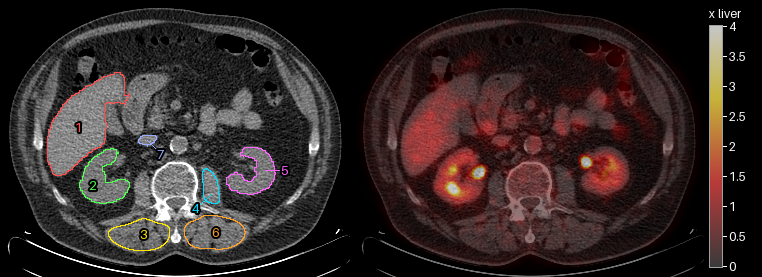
FDG PET/CT, axial slice; left: CT; right: fused PET/CT.
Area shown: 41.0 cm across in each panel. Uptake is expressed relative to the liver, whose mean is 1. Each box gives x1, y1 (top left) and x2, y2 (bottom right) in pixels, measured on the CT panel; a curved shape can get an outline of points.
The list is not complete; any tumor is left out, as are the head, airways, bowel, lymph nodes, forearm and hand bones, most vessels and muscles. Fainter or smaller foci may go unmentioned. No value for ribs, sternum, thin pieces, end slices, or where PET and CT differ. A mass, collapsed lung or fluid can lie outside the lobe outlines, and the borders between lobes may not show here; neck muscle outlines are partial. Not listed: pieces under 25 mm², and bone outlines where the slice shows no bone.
The slice passes through the abdomen.
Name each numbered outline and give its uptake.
1: liver, here 0.9 times the whole liver's mean
2: right kidney, mean uptake 1.9 times the liver's
3: right deep back muscles, mean uptake 0.3 times the liver's
4: left psoas, mean uptake 0.2 times the liver's
5: left kidney, mean uptake 1.2 times the liver's
6: left deep back muscles, mean uptake 0.2 times the liver's
7: inferior vena cava
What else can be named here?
Gallbladder: x1=105 y1=103 x2=122 y2=133; mean uptake 0.3 times the liver's
Pancreas: x1=148 y1=94 x2=171 y2=128; mean uptake 0.7 times the liver's
Stomach: x1=129 y1=72 x2=169 y2=98; mean uptake 0.3 times the liver's
Aorta: x1=170 y1=135 x2=187 y2=153; mean uptake 0.8 times the liver's
Right psoas: x1=134 y1=175 x2=149 y2=207; mean uptake 0.2 times the liver's
Vertebrae (parts of two levels): x1=151 y1=162 x2=217 y2=220 and x1=162 y1=212 x2=169 y2=219 and x1=171 y1=230 x2=179 y2=242; mean uptake 0.5 times the liver's
Right rib: x1=53 y1=187 x2=64 y2=203
Left ribs: x1=310 y1=144 x2=318 y2=153 and x1=287 y1=191 x2=300 y2=203
Increased uptake in or close to the left kidney lies at x1=227 y1=156 x2=238 y2=167 and x1=256 y1=160 x2=261 y2=168; brightest of these: peak above 4 times the liver's mean, the top of the scale. On PET there is increased uptake at x1=91 y1=181 x2=107 y2=196, x1=94 y1=165 x2=103 y2=174 and x1=117 y1=166 x2=131 y2=178, in or next to the right kidney (highest among them: peak above 4 times the liver's mean, the top of the scale).